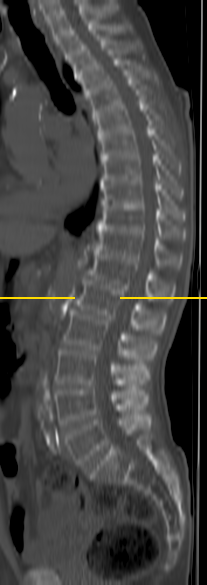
Sagittal CT along the spine; the yellow line, broken over the vertebra, marks the level of the next picture.
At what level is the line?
The line runs through the body of L1.
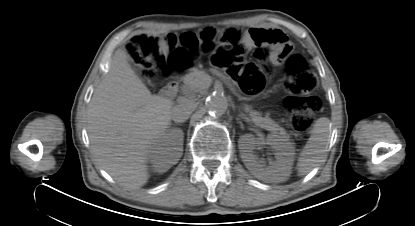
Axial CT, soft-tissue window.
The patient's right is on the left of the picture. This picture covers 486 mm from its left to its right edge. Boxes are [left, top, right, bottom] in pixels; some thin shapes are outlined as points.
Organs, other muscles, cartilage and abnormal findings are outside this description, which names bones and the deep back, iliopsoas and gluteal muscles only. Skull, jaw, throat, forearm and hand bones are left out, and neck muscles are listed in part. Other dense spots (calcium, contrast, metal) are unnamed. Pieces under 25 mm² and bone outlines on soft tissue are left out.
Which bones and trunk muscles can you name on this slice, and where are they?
Structures:
- Part of T12: outline 201,171 209,180 218,172 222,175 223,180 218,181 213,189 214,201 208,200 208,187 202,180 197,179
- L1: [190, 121, 231, 183]
- Left rib 8: [314, 60, 324, 75]
- Left rib 9: [329, 90, 334, 103]
- Left rib 10: [330, 130, 336, 146]
- Left rib 11: [304, 169, 317, 181]
- Left rib 12: [249, 180, 268, 188]
- Right rib 8: [100, 65, 106, 71]
- Right rib 9: [85, 87, 91, 101]
- Right rib 10: [82, 128, 87, 145]
- Right rib 11: [101, 170, 112, 181]
- Right rib 12: [148, 184, 167, 193]
- Left humerus: [369, 140, 400, 163]
- Right humerus: [18, 139, 42, 160]
- Left paraspinal muscles: [219, 179, 273, 204]
- Right paraspinal muscles: [154, 180, 204, 203]